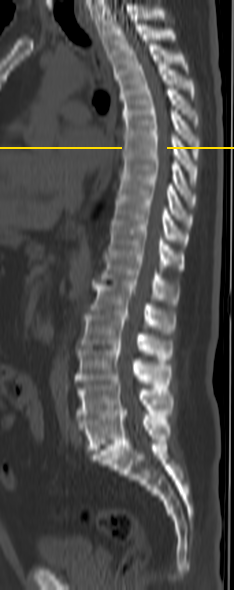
Sagittal CT along the spine; the yellow line, broken over the vertebra, marks the level of the next picture.
The slice is at T7.
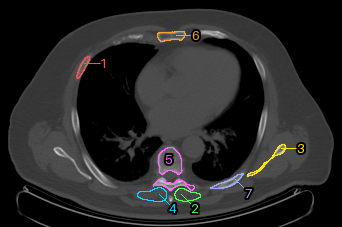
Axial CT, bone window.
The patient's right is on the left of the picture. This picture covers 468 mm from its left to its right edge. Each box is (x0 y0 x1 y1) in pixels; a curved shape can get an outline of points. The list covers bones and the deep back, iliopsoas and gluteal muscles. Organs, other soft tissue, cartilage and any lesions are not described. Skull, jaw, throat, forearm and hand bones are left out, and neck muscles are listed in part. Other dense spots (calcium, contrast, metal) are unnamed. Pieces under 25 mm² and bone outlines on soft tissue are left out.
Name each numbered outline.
1: right 5th rib
2: left deep back muscles
3: left scapula
4: right deep back muscles
5: T7 vertebra
6: sternum
7: left 7th rib
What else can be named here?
Part of T6: (169 196 172 200)
Left 5th rib: (253 56 265 79)
Left 6th rib: (257 109 266 143)
Right 6th rib: (72 109 79 135)
Right 7th rib: outline 83,155 115,187 103,184 88,168
Right scapula: outline 55,147 60,147 74,160 78,168 90,178 80,173 70,159 58,155 54,151